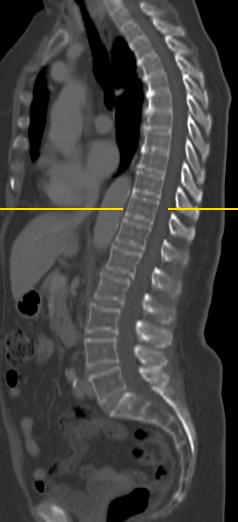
The yellow line on this side view shows where the following axial slice lies.
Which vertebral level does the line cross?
The slice is at T11.
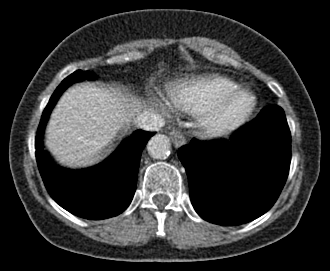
Axial CT, soft-tissue window.
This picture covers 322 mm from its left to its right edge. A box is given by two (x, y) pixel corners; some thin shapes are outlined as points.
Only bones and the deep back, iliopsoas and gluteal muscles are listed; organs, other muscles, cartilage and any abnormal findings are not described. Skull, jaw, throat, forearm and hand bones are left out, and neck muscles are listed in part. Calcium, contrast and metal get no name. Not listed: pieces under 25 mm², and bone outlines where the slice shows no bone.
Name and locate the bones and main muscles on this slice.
Part of T10: (155, 212)-(165, 234). T11 vertebra at (141, 162)-(180, 209). Left 7th rib: (269, 82)-(282, 95). Left 8th rib: (287, 118)-(294, 134). Left 9th rib at (289, 158)-(296, 178). Left 10th rib: (237, 213)-(270, 232). Left 11th rib: (181, 194)-(200, 221). Right 7th rib at (60, 68)-(71, 77). Right 8th rib: (40, 98)-(48, 111). Right 9th rib at (29, 133)-(34, 158). The right 10th rib is at (50, 199)-(86, 226). Right 11th rib at (126, 191)-(141, 214). The left deep back muscles are at (166, 216)-(216, 244). The right deep back muscles are at (103, 213)-(156, 241).